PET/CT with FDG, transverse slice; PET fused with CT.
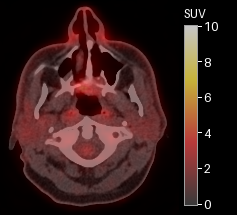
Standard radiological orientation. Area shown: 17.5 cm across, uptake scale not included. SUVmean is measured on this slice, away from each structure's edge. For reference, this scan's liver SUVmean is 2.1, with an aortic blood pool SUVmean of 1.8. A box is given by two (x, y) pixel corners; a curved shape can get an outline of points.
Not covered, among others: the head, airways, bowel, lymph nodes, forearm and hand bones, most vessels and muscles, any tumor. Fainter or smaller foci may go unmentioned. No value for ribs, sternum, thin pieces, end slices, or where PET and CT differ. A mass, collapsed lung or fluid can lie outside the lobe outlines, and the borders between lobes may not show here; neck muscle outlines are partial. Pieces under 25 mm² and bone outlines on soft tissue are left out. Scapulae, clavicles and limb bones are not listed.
Level of the upper cervical spine.
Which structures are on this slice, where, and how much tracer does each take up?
Cervical vertebrae (parts of two levels): outline (85, 117) (111, 128) (124, 128) (132, 136) (119, 140) (109, 156) (90, 167) (71, 160) (54, 143) (45, 142) and (82, 126)-(92, 137); SUVmean 1.9
Focal uptake at the level of the upper neck, near the midline, in front of the spine, at (75, 81)-(97, 93): peak SUV 4.1 in this picture. There is a focus of increased uptake at the level of the upper neck, over 4 cm in front of the spine (peak SUV 3.6 in this picture), at (98, 32)-(107, 40). Focal uptake at the level of the upper neck, over 4 cm in front of the spine, at (69, 32)-(76, 42): peak SUV 3.5 in this picture. Focal uptake at the level of the upper neck, right of the midline, in front of the spine, at (68, 111)-(75, 117): peak SUV 3.3 in this picture.